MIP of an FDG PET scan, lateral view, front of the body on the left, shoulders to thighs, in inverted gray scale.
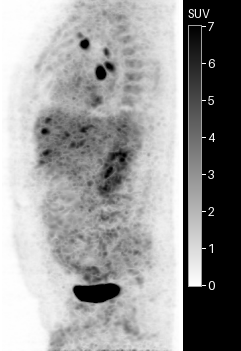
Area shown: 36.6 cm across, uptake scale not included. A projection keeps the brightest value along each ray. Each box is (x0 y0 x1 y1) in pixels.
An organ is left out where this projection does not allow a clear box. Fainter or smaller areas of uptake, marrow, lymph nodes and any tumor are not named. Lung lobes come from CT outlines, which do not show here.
Visible uptake, head to foot:
Liver: (29 109 124 186); projected value about SUV 3.5
Urinary bladder: (69 281 121 305); peak above SUV 7, the top of the scale
Kidney region: (89 139 139 204); peak above SUV 7, the top of the scale
There is a focus of increased uptake at the level of the chest (peak above SUV 7, the top of the scale), at (93 64 107 81). A focus of increased uptake lies at the level of the chest, at (78 37 89 51); peak above SUV 7, the top of the scale. There is a focus of increased uptake at the level of the chest (peak above SUV 7, the top of the scale), at (102 61 115 73). There is a focus of increased uptake at the level of the abdomen (peak above SUV 7, the top of the scale), at (41 128 49 135). There is a focus of increased uptake at the level of the abdomen (peak SUV 6.7 in this picture), at (76 122 87 133). There is a focus of increased uptake at the level of the abdomen (peak SUV 6.6 in this picture), at (40 149 56 157).
Further areas of uptake project over the abdomen or pelvis at (83 265 100 275), (91 274 106 282), (82 273 91 284) and (70 263 80 272); highest among them: peak SUV 5.3 in this picture.